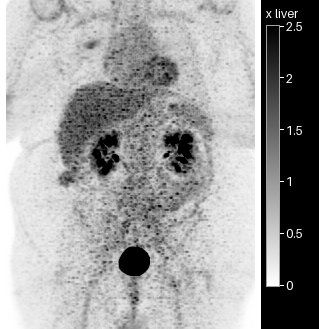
FDG PET of the trunk, maximum intensity projection, anterior view, shoulders to thighs, in inverted gray scale.
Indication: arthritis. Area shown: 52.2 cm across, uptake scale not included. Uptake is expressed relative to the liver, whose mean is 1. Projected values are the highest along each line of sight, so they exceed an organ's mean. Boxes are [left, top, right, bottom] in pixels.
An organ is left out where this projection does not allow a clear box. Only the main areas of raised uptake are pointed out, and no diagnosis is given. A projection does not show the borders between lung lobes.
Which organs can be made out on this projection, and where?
Heart [103, 44, 177, 91]: peak above 2.5 times the liver's mean, the top of the scale. Liver, [55, 80, 166, 168], projected value about 1.5 x the liver's mean. The spleen is at [161, 92, 207, 142], projected value about 1.1 x the liver's mean. Left kidney, [155, 124, 198, 177], peak above 2.5 times the liver's mean, the top of the scale. The right kidney is at [80, 123, 120, 179], peak above 2.5 times the liver's mean, the top of the scale. Urinary bladder [117, 241, 150, 276]: peak above 2.5 times the liver's mean, the top of the scale.
A focus of increased uptake lies over the left upper lobe, at [164, 71, 172, 80]; peak above 2.5 times the liver's mean, the top of the scale. There is a focus of increased uptake in the chest, right of the midline (peak uptake 1.8 times the liver's mean), at [86, 40, 96, 49].